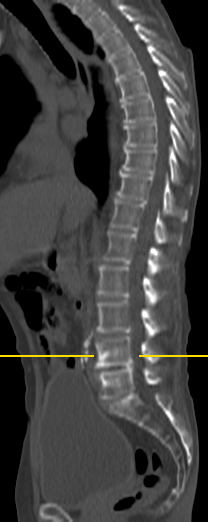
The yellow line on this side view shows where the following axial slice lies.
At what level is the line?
The slice is at L4.
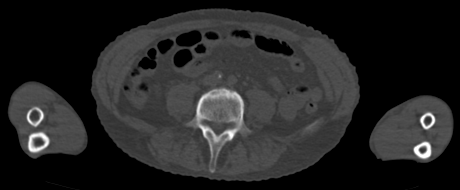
Transverse CT slice, bone window.
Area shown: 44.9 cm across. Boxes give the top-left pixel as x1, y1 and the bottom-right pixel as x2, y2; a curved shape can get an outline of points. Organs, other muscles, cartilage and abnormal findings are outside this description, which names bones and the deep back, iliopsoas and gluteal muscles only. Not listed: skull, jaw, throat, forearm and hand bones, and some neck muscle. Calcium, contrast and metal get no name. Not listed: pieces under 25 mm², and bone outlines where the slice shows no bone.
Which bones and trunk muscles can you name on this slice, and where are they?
[{"structure": "L4 vertebra", "location": "x1=187 y1=88 x2=249 y2=172"}, {"structure": "left ilium", "location": "x1=301 y1=119 x2=322 y2=133"}, {"structure": "left deep back muscles", "location": "x1=221 y1=141 x2=280 y2=173"}, {"structure": "right deep back muscles", "location": "x1=152 y1=131 x2=206 y2=169"}, {"structure": "left psoas", "location": "x1=249 y1=90 x2=273 y2=121"}, {"structure": "right psoas", "location": "x1=167 y1=84 x2=194 y2=116"}]